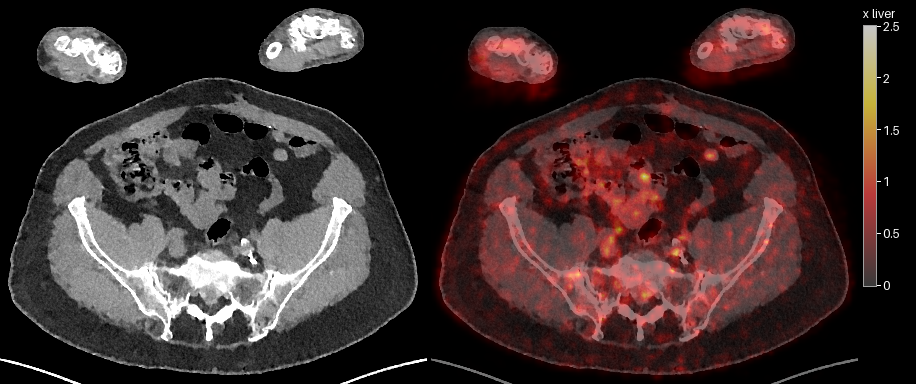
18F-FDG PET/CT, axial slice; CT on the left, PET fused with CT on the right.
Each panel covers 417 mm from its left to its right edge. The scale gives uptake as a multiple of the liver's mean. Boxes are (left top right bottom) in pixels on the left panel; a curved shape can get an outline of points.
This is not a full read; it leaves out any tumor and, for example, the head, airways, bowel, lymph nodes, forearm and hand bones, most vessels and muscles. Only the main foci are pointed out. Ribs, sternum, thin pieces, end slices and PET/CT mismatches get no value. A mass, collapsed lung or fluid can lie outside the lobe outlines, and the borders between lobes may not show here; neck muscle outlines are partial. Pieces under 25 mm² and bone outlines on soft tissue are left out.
The slice passes through the pelvis.
On this slice:
- Left iliac artery: (250 231 257 240)
- Right iliac artery: (167 228 182 240)
- Left iliac vein: (238 244 252 254)
- Right iliac vein: (169 239 185 257)
- Left deep back muscles: (216 319 245 346); mean uptake 0.3 times the liver's
- Right deep back muscles: (175 319 202 344); mean uptake 0.2 times the liver's
- Left gluteus medius: outline 353,222 363,225 368,241 362,280 317,314 294,326 284,323 287,305 316,273 340,254; mean uptake 0.3 times the liver's
- Right gluteus medius: (49 227 138 323); mean uptake 0.3 times the liver's
- Right gluteus minimus: outline 67,219 74,224 78,240 97,262 98,267 82,260 73,249 64,224
- Left iliopsoas: (255 199 332 269); mean uptake 0.3 times the liver's
- Right iliopsoas: (89 208 166 266); mean uptake 0.2 times the liver's
- Left ilium: outline 334,197 342,197 352,206 339,226 335,246 329,256 293,290 279,312 275,326 251,342 250,313 270,291 276,270 295,272 322,245 333,216; mean uptake 0.5 times the liver's
- Right ilium: outline 78,195 84,197 84,211 98,243 127,267 149,267 147,271 153,286 170,312 169,331 172,335 169,340 153,331 130,290 85,248 78,221 68,209 70,200; mean uptake 0.6 times the liver's
- Sacrum: (150 255 270 317) and outline 191,306 210,318 225,307 229,307 232,314 224,322 211,323 210,334 207,334 207,324 204,319 199,320 188,314; mean uptake 0.5 times the liver's